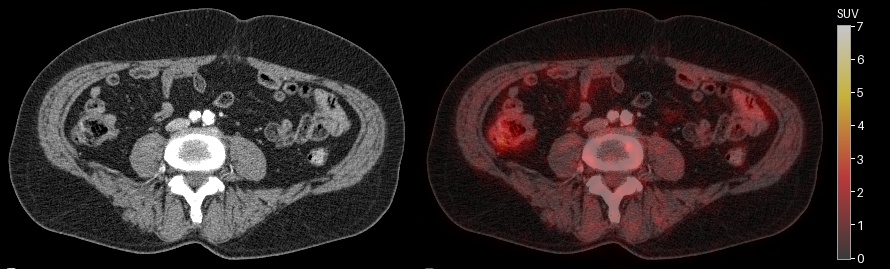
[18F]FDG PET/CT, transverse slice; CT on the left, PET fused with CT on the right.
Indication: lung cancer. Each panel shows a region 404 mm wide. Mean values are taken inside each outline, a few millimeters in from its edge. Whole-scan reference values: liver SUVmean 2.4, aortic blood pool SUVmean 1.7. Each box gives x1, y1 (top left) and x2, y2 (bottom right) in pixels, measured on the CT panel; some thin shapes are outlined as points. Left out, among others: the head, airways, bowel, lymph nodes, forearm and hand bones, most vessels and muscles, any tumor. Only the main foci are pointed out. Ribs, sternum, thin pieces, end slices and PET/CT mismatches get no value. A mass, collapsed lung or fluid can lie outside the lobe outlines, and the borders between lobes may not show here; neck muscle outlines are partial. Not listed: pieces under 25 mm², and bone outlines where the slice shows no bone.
Abdomen.
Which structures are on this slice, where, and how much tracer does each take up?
Left common iliac artery: x1=203 y1=111 x2=214 y2=124. The right common iliac artery is at x1=189 y1=110 x2=200 y2=121. The inferior vena cava is at x1=167 y1=119 x2=189 y2=130. Left deep back muscles, x1=206 y1=193 x2=268 y2=239, SUVmean 0.8. Right deep back muscles x1=124 y1=191 x2=188 y2=238: SUVmean 0.8. The left psoas is at x1=230 y1=136 x2=263 y2=179, SUVmean 1.0. The right psoas is at x1=132 y1=134 x2=163 y2=175, SUVmean 0.8. Vertebrae (parts of two levels), x1=164 y1=137 x2=225 y2=170 and x1=169 y1=176 x2=182 y2=184 and x1=209 y1=177 x2=223 y2=190 and outline 179,180 192,193 197,193 207,182 217,188 215,192 207,193 200,202 200,221 193,221 190,216 192,207 186,197 173,192 172,186, SUVmean 1.1.